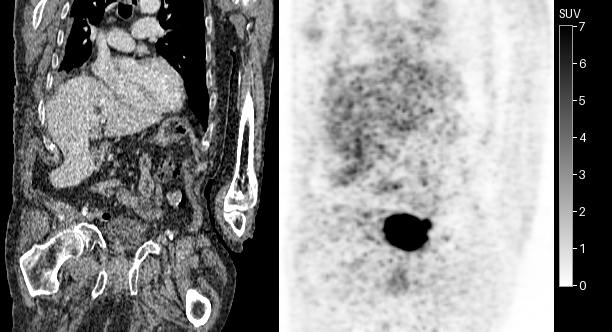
PET/CT with FDG, coronal view; left: CT; right: PET, darker meaning more uptake.
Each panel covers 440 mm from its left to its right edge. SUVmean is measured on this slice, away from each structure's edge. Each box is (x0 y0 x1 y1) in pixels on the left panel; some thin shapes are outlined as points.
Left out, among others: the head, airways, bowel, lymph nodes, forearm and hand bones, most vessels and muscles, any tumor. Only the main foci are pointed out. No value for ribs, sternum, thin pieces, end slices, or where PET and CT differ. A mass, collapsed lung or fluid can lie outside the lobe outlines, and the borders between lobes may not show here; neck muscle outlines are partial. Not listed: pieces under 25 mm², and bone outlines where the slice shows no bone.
The plane lies in the front part of the trunk.
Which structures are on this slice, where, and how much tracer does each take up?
Urinary bladder (108 218 143 247): peak over SUV 7, where the scale ends. Gallbladder: (91 148 94 155). Liver, (46 75 159 185), SUVmean about 3.2 outside the focus. The right middle lobe is at (60 54 87 67). The left upper lobe is at (156 0 207 127), SUVmean about 0.5. Right upper lobe, (65 0 115 55), SUVmean about 0.9. The stomach is at (150 116 183 145), SUVmean about 1.8. Myocardium outline 151,56 162,56 168,60 182,77 185,98 182,106 176,112 156,110 141,97 131,83 131,81 135,81 145,86 159,103 167,107 174,107 177,104 179,98 177,79 162,63 145,61: SUVmean about 1.7. The right atrium is at (91 56 127 91), SUVmean about 2.6. Left ventricle, (131 62 178 106), SUVmean about 2.4. Right ventricle, (117 83 155 110), SUVmean about 2.8. The aorta is at (140 0 158 12) and (115 60 134 72), SUVmean about 2.5. The left iliac or femoral artery is at (165 229 173 239). The right iliac or femoral artery is at (82 206 87 213). Left iliac or femoral vein: (158 233 166 243). The right iliac or femoral vein is at (86 212 92 220). Portal and splenic vein: (100 118 104 123). The pulmonary artery is at (106 19 155 50), SUVmean about 2.2. The right gluteus medius is at (20 216 33 241), SUVmean about 1.0. Right gluteus minimus: (38 216 45 224). Left iliopsoas, (175 236 195 293), SUVmean about 0.9. Right iliopsoas, (46 201 82 224), SUVmean about 1.8. Left hip bone, outline 147,240 152,240 157,244 158,252 157,254 155,252 147,252 143,260 138,264 136,293 130,293 128,270 137,249, SUVmean about 2.4. Right hip bone (68 221 105 250) and (91 270 107 297) and (59 216 63 218): SUVmean about 2.0. Left femur, (186 289 210 327), SUVmean about 0.8. The right femur is at (20 240 67 295), SUVmean about 0.8. Left humerus, (224 92 256 211) and (241 0 254 7), SUVmean about 0.6. The left scapula is at (232 0 239 3). Right scapula, (32 0 46 27), SUVmean about 1.3. Right ribs: (60 4 68 18) and (57 32 61 44) and (52 54 57 67) and (46 73 51 87) and (38 99 43 123) and (44 137 53 149). The left ribs are at (205 17 210 33) and (205 43 210 61) and (207 71 210 85) and (210 94 214 106) and (203 124 211 143).
On PET there is increased uptake at (103 214 152 250), in or next to the urinary bladder (peak over SUV 7, where the scale ends).
A focus of increased uptake lies in the liver, at (69 169 77 173); peak SUV 5.5 in this picture.